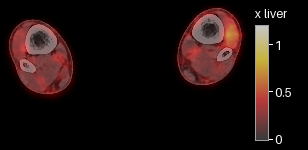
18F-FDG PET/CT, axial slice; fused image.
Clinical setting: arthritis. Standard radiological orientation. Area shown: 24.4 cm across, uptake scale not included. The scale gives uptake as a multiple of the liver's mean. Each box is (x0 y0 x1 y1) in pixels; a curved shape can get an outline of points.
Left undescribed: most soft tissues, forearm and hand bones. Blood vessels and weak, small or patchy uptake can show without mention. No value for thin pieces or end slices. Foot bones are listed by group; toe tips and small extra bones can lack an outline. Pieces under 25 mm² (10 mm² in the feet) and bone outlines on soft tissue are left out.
The slice passes through the lower legs.
| Structure | Location | Uptake |
|---|---|---|
| left fibula | (217 47 233 61) | - |
| right fibula | (20 59 34 72) | - |
| left tibia | (192 13 225 44) | about 0.1 x liver |
| right tibia | (25 24 56 55) | about 0.1 x liver |